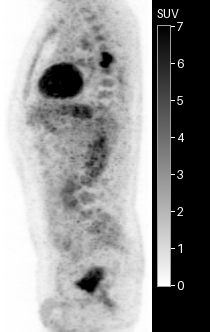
MIP of an FDG PET scan, lateral view, front of the body on the left, from the shoulders to the upper thighs; darker means more uptake.
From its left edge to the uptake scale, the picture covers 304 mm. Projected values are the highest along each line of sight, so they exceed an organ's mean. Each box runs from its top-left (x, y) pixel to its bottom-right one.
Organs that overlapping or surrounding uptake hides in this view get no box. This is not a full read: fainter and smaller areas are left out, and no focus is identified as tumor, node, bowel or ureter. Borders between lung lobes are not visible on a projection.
From top to bottom:
- Heart: (30, 56) to (95, 108); peak above the display maximum of SUV 7
- Bladder: (72, 266) to (103, 296); peak above the display maximum of SUV 7
- Kidney region: (72, 127) to (113, 188); SUV up to 6.7 here
A focus of increased uptake lies at the level of the chest, at (94, 50) to (116, 68); peak above the display maximum of SUV 7. A focus of increased uptake lies at the level of the abdomen, at (84, 160) to (94, 167); SUV up to 6.1 here. There is a focus of increased uptake at the level of the abdomen (SUV up to 5.5 here), at (86, 143) to (96, 152). There is a focus of increased uptake at the level of the chest (SUV up to 5.1 here), at (80, 40) to (92, 50). A focus of increased uptake lies at the level of the chest, at (101, 68) to (110, 74); SUV up to 5.0 here. There is a focus of increased uptake at the level of the lower chest or upper abdomen (SUV up to 4.9 here), at (94, 117) to (105, 125).
Further increased uptake at (63, 179) to (75, 195) and (62, 194) to (77, 209) (brightest of these: SUV up to 5.1 here) lies outside the named organs, though on this projection it may overlap them.